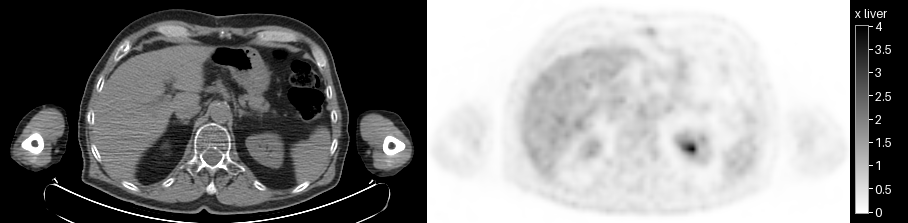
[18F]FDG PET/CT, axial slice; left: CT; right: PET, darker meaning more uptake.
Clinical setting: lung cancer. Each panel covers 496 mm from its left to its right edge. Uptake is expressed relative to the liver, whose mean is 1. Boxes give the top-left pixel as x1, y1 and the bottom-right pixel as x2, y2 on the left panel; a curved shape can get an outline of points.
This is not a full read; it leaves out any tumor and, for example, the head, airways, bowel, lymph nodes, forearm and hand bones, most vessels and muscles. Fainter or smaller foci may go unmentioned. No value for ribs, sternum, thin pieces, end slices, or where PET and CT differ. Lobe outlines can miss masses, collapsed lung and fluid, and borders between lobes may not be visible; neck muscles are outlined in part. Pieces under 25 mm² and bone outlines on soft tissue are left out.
Abdominal level.
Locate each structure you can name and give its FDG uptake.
| Structure | Location | Uptake |
|---|---|---|
| left adrenal gland | x1=238 y1=107 x2=250 y2=117 | - |
| right adrenal gland | x1=174 y1=119 x2=188 y2=124 | - |
| left kidney | x1=246 y1=133 x2=282 y2=167 | mean uptake 1.4 times the liver's |
| liver | x1=93 y1=46 x2=215 y2=178 | here 1.1 times the whole liver's mean |
| pancreas | x1=244 y1=92 x2=269 y2=114 | mean uptake 0.6 times the liver's |
| spleen | x1=290 y1=127 x2=329 y2=182 | mean uptake 0.8 times the liver's |
| stomach | x1=212 y1=46 x2=269 y2=92 | mean uptake 0.6 times the liver's |
| aorta | x1=208 y1=101 x2=231 y2=122 | mean uptake 1.0 times the liver's |
| inferior vena cava | x1=175 y1=102 x2=200 y2=119 | mean uptake 0.8 times the liver's |
| portal and splenic vein | x1=239 y1=97 x2=245 y2=105 and x1=164 y1=95 x2=170 y2=100 | - |
| left deep back muscles | x1=218 y1=175 x2=266 y2=203 | mean uptake 0.3 times the liver's |
| right deep back muscles | x1=153 y1=176 x2=204 y2=200 | mean uptake 0.4 times the liver's |
| left humerus | x1=383 y1=136 x2=404 y2=154 | mean uptake 0.2 times the liver's |
| right humerus | x1=22 y1=133 x2=43 y2=153 | mean uptake 0.2 times the liver's |
| vertebrae (parts of two levels) | x1=185 y1=124 x2=243 y2=176 and x1=207 y1=182 x2=215 y2=193 | mean uptake 0.7 times the liver's |
| right ribs | x1=115 y1=46 x2=127 y2=60 and x1=97 y1=78 x2=102 y2=91 and x1=88 y1=111 x2=92 y2=124 and x1=92 y1=146 x2=100 y2=161 and x1=164 y1=179 x2=173 y2=186 and x1=123 y1=182 x2=137 y2=190 | - |
| left ribs | x1=318 y1=63 x2=324 y2=68 and x1=326 y1=87 x2=331 y2=97 and x1=331 y1=111 x2=336 y2=122 and x1=330 y1=140 x2=336 y2=153 and x1=254 y1=182 x2=264 y2=189 and x1=293 y1=183 x2=308 y2=192 | - |
On PET there is increased uptake at x1=255 y1=142 x2=269 y2=153, in or next to the left kidney (peak uptake 3.9 times the liver's mean).